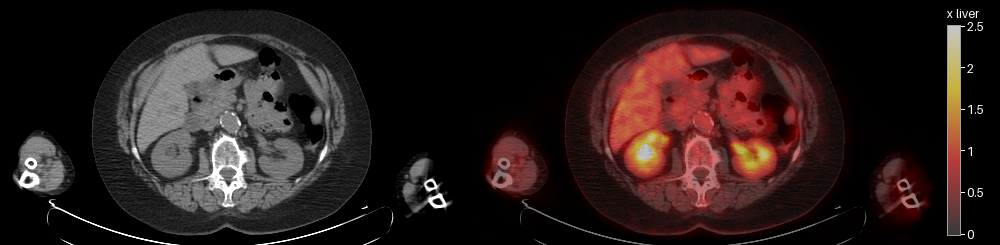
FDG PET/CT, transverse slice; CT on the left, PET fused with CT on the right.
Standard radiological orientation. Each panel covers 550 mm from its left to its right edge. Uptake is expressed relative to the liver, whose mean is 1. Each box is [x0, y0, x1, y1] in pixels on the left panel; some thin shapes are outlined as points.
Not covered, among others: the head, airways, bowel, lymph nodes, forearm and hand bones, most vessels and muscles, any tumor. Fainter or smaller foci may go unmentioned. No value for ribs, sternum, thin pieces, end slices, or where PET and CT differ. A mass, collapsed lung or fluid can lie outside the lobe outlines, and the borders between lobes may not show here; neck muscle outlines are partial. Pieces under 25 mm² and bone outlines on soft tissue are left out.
Abdomen.
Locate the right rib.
At [133, 148, 138, 158].
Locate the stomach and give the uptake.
At [201, 69, 241, 93]; mean uptake 0.7 times the liver's.
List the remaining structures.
Right kidney: [151, 130, 191, 177]; mean uptake 1.7 times the liver's
Liver: [137, 43, 217, 151] and [211, 46, 255, 65]; here 1.0 times the whole liver's mean
Right psoas: [199, 150, 208, 173]
Left kidney: [259, 138, 303, 177]; mean uptake 1.4 times the liver's
Left deep back muscles: [234, 183, 283, 211]; mean uptake 0.3 times the liver's
Gallbladder: [183, 83, 195, 97]
Aorta: [220, 112, 240, 132]; mean uptake 0.9 times the liver's
Spleen: [315, 111, 321, 118]
Left psoas: [248, 154, 254, 172]
Vertebrae (parts of two levels): [198, 138, 246, 189] and [216, 181, 239, 206]; mean uptake 0.7 times the liver's
Inferior vena cava: [203, 117, 217, 129]
Right deep back muscles: [167, 185, 221, 210]; mean uptake 0.4 times the liver's
Pancreas: [199, 89, 231, 116]; mean uptake 0.8 times the liver's
On PET there is increased uptake at [288, 150, 293, 157], in or next to the left kidney (peak uptake 2.3 times the liver's mean). On PET there is increased uptake at [164, 143, 180, 160] and [175, 135, 181, 140], in or next to the right kidney (brightest of these: peak above 2.5 times the liver's mean, the top of the scale).